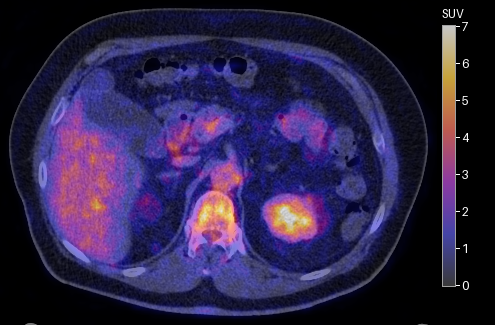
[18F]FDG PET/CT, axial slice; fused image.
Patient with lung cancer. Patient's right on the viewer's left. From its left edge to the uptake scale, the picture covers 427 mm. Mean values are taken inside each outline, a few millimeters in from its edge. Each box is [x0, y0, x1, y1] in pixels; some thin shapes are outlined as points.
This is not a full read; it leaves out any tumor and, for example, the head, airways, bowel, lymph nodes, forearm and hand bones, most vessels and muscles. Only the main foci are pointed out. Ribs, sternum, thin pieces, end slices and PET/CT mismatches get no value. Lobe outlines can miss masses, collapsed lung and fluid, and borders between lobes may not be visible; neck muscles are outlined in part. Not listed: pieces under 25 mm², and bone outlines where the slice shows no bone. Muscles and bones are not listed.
Abdomen.
Structures:
- Left adrenal: [266, 165, 276, 170]
- Right adrenal: [157, 170, 179, 178]
- Gallbladder: [80, 71, 162, 153]; mean SUV 1.0
- Left kidney: [262, 193, 318, 241]; mean SUV 4.9
- Liver: [48, 90, 144, 263]; mean SUV 2.9
- Pancreas: [191, 103, 227, 138]; mean SUV 2.0
- Aorta: [211, 160, 241, 189]; mean SUV 3.3
- IVC: [172, 156, 196, 166]
- Portal or splenic vein: [200, 116, 233, 141]; mean SUV 2.5
Increased uptake in or close to the left kidney lies at [274, 204, 310, 233]; peak above the display maximum of SUV 7.
Focal uptake in the spine, at [199, 199, 233, 226]: SUV up to 6.8 here.